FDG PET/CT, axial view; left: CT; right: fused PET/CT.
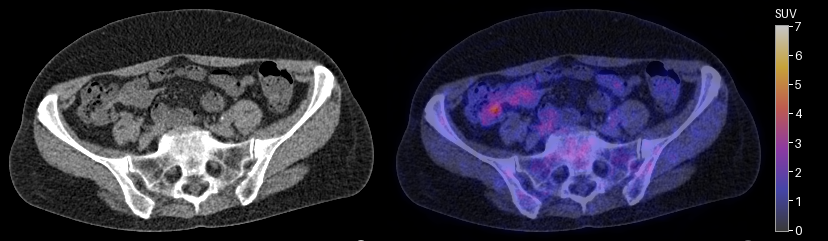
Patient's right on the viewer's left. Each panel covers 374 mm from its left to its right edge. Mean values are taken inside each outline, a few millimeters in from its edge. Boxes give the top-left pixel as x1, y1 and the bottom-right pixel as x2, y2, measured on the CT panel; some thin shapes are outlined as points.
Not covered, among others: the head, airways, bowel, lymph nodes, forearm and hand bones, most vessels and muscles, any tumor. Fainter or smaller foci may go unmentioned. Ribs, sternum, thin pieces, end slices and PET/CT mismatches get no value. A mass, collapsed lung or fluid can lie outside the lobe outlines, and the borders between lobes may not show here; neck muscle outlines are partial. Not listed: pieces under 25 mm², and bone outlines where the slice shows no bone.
The slice passes through the pelvis.
The left iliac artery is at x1=220 y1=113 x2=230 y2=123. Right iliac artery at x1=146 y1=118 x2=161 y2=132. Left iliac vein: x1=211 y1=122 x2=234 y2=137. Right iliac vein: x1=139 y1=131 x2=159 y2=146. Left deep back muscles, x1=203 y1=196 x2=231 y2=212, SUVmean 0.7. The right deep back muscles are at x1=159 y1=199 x2=191 y2=217, SUVmean 0.7. The left gluteus maximus is at x1=263 y1=165 x2=307 y2=194, SUVmean 0.6. The right gluteus maximus is at x1=95 y1=191 x2=125 y2=212. Left gluteus medius, outline 334,93 338,96 338,118 330,137 318,149 285,169 268,174 269,165 280,147 301,130, SUVmean 1.1. The right gluteus medius is at outline 38,128 47,131 69,150 107,170 118,182 121,192 115,194 88,178 69,174 49,163 35,141, SUVmean 0.8. Left psoas x1=228 y1=101 x2=261 y2=130: SUVmean 1.0. The left iliacus is at outline 309,85 313,93 301,117 275,135 259,135 262,128 295,110, SUVmean 0.7. Right psoas, x1=114 y1=118 x2=139 y2=141, SUVmean 1.0. The right iliacus is at x1=82 y1=141 x2=122 y2=157. The left ilium is at outline 316,65 327,68 333,76 330,95 275,148 255,198 242,204 235,190 248,178 249,171 256,164 254,145 257,139 278,138 302,117 314,93, SUVmean 1.4. Right ilium outline 51,93 56,93 57,115 62,126 78,144 105,158 125,156 127,177 142,195 153,201 147,218 135,214 126,203 119,181 105,164 66,143 40,121 38,107: SUVmean 1.5. The sacrum is at x1=128 y1=130 x2=253 y2=210, SUVmean 1.7.